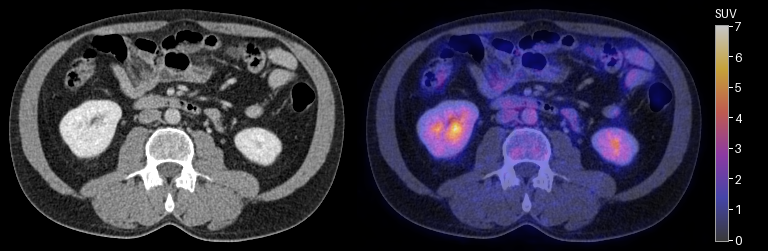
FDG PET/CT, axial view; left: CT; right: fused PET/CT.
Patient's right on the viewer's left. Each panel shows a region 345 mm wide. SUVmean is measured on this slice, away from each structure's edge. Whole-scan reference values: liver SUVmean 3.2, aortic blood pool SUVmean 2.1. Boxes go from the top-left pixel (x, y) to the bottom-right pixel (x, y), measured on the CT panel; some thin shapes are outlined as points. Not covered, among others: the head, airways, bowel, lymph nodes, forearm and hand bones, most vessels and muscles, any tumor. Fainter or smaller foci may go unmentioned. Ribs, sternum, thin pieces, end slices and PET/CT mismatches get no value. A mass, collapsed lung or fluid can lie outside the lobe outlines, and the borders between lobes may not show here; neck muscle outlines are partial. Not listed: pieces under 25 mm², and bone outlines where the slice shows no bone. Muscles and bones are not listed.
Abdominal level.
Left kidney (234, 128) to (281, 164): SUVmean 2.7, below the liver. Right kidney, (60, 101) to (121, 157), SUVmean 2.9, similar to the liver. Aorta: (165, 108) to (179, 123). The inferior vena cava is at (139, 110) to (159, 123).
On PET there is increased uptake at (93, 123) to (102, 135), in or next to the right kidney (peak SUV 6.5 in this picture).